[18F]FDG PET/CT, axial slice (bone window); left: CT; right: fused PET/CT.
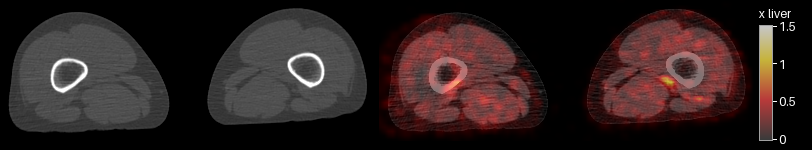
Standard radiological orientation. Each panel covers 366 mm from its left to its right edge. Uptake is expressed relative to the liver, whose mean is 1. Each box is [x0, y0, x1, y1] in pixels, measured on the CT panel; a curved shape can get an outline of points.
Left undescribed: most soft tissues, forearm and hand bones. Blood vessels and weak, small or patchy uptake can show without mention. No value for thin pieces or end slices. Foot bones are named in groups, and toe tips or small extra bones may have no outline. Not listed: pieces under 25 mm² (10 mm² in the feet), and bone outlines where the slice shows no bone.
The slice passes through the thighs.
Left femur, [287, 51, 324, 88], mean uptake 0.1 times the liver's. Right femur, [50, 57, 88, 93], mean uptake 0.2 times the liver's.